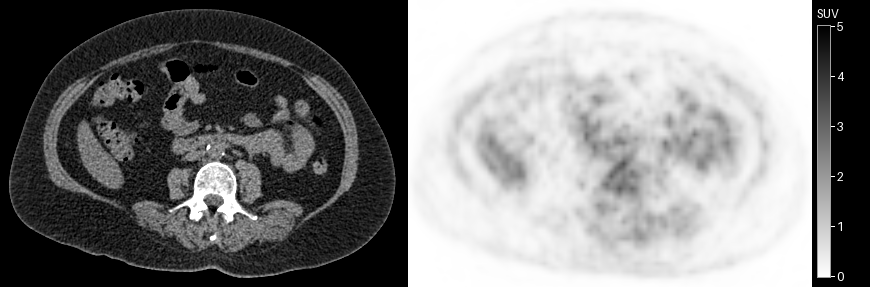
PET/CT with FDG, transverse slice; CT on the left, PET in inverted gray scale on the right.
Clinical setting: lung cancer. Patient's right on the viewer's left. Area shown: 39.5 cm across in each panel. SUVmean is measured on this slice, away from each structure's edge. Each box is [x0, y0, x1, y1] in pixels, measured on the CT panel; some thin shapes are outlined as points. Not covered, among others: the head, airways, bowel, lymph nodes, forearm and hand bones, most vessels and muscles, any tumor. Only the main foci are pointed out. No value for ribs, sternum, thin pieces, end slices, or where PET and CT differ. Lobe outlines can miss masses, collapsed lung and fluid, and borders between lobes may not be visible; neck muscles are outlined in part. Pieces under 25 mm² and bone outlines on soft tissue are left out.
Abdomen.
| Structure | Location | Uptake |
|---|---|---|
| liver | [76, 121, 123, 188] | SUVmean 2.0 |
| aorta | [207, 141, 224, 157] | SUVmean 1.6, below the liver |
| inferior vena cava | [185, 149, 204, 160] | - |
| left deep back muscles | [221, 212, 287, 248] | SUVmean 1.3 |
| right deep back muscles | [147, 212, 207, 248] | SUVmean 0.9 |
| left psoas | [236, 161, 260, 202] | SUVmean 1.1 |
| right psoas | [168, 168, 189, 197] | SUVmean 0.8 |
| vertebrae (parts of two levels) | outline 210,163 221,163 231,169 235,178 235,200 245,211 257,217 255,219 241,211 236,211 232,219 228,219 226,213 218,210 224,197 217,193 203,195 201,200 206,208 199,210 194,217 190,217 192,209 187,205 170,211 195,194 196,175 and [196, 212, 201, 219] | SUVmean 2.2 |